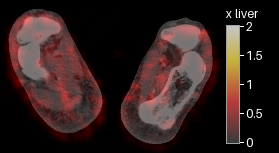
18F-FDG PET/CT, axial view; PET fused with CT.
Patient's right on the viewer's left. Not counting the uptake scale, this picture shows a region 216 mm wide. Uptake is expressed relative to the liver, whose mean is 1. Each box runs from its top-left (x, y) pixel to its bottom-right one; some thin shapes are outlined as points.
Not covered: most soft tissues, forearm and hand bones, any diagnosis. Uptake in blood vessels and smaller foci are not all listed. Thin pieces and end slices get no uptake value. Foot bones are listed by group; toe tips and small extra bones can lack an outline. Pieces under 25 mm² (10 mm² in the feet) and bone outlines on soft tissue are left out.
The slice passes through the ankles or feet.
The left tarsal bones are at (139, 24) to (204, 128), mean uptake 0.1 times the liver's. Right tarsal bones, (17, 16) to (60, 79), mean uptake 0.1 times the liver's.